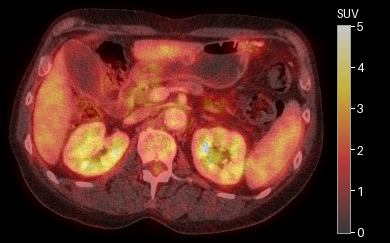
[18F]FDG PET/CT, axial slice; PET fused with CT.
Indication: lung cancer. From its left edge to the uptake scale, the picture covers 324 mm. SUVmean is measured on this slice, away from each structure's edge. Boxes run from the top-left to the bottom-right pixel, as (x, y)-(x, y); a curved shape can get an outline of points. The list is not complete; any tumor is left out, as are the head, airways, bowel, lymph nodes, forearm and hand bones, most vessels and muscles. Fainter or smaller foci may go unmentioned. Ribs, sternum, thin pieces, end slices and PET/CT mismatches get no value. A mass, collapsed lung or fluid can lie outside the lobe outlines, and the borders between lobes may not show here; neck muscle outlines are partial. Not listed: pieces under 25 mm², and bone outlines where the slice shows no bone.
Abdominal level.
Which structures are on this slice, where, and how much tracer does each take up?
[{"structure": "left adrenal", "location": "(201, 114)-(213, 120)"}, {"structure": "gallbladder", "location": "(66, 44)-(111, 105)", "uptake": "mean SUV 1.2, below the liver"}, {"structure": "left kidney", "location": "(191, 127)-(245, 183)", "uptake": "mean SUV 3.0, above the liver"}, {"structure": "right kidney", "location": "(64, 123)-(128, 176)", "uptake": "mean SUV 3.3, above the liver"}, {"structure": "liver", "location": "(33, 48)-(77, 164) and (132, 39)-(200, 59) and (74, 36)-(98, 43)", "uptake": "mean SUV 2.4"}, {"structure": "pancreas", "location": "(175, 78)-(204, 96)"}, {"structure": "spleen", "location": "(245, 100)-(302, 188)", "uptake": "mean SUV 2.4, similar to the liver"}, {"structure": "stomach with its contents", "location": "(132, 38)-(251, 86)", "uptake": "mean SUV 1.1, below the liver"}, {"structure": "aorta", "location": "(165, 107)-(187, 130)", "uptake": "mean SUV 2.5, similar to the liver"}, {"structure": "IVC", "location": "(129, 107)-(151, 123)"}, {"structure": "portal or splenic vein", "location": "(149, 86)-(187, 100)"}, {"structure": "left paraspinal muscles", "location": "(158, 184)-(237, 217)", "uptake": "mean SUV 0.7"}, {"structure": "right paraspinal muscles", "location": "(75, 180)-(148, 211)", "uptake": "mean SUV 0.6"}, {"structure": "left psoas muscle", "location": "(178, 152)-(187, 170)"}, {"structure": "right psoas muscle", "location": "(121, 141)-(134, 166)"}, {"structure": "vertebra", "location": "(137, 129)-(180, 196)", "uptake": "mean SUV 2.5"}, {"structure": "right ribs", "location": "(38, 57)-(50, 74) and (26, 94)-(31, 103) and (24, 135)-(31, 154) and (48, 172)-(57, 183) and (77, 181)-(93, 187)"}, {"structure": "left ribs", "location": "(300, 78)-(310, 90) and (303, 111)-(310, 122) and (294, 152)-(301, 168) and (255, 189)-(270, 199) and (217, 192)-(233, 197)"}]
On PET there is increased uptake at (201, 140)-(209, 154), in or next to the left kidney (peak above the display maximum of SUV 5). On PET there is increased uptake at (112, 149)-(118, 157), in or next to the right kidney (SUV up to 4.4 here).